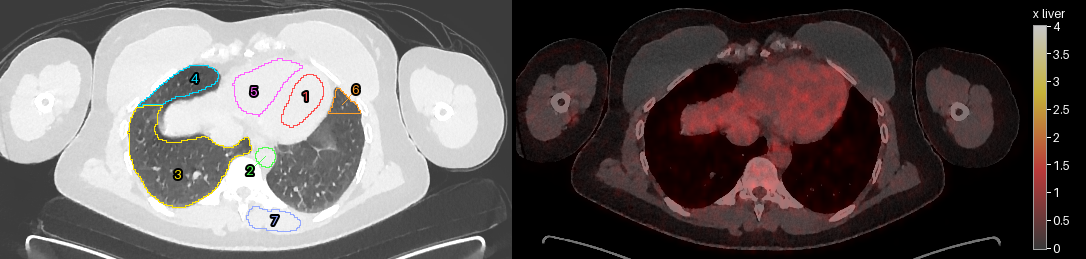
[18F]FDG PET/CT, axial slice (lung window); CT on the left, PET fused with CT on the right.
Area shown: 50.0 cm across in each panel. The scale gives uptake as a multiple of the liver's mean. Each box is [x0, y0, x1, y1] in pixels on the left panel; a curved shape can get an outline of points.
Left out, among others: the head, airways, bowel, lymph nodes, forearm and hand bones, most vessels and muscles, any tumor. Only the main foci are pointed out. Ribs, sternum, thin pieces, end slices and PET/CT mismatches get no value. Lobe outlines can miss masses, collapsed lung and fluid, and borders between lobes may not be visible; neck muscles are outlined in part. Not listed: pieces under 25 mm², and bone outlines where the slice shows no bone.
Level of the lung bases and upper abdomen.
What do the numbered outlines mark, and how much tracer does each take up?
1: left ventricle, mean uptake 0.8 times the liver's
2: aorta, mean uptake 0.7 times the liver's
3: right lower lobe, mean uptake 0.2 times the liver's
4: right middle lobe, mean uptake 0.1 times the liver's
5: right ventricle, mean uptake 0.7 times the liver's
6: left upper lobe
7: left deep back muscles, mean uptake 0.2 times the liver's
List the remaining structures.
Liver: [159, 90, 235, 138]; mean uptake on this slice 1.0 times the whole liver's mean
Left lower lobe: [267, 114, 364, 213]; mean uptake 0.2 times the liver's
Myocardium: outline 303,68 316,69 327,78 331,89 327,111 313,130 299,139 283,141 269,136 263,130 260,115 274,101 284,83; mean uptake 0.9 times the liver's
Inferior vena cava: [210, 119, 241, 144]; mean uptake 0.9 times the liver's
Right deep back muscles: [191, 203, 239, 228]; mean uptake 0.2 times the liver's
Left humerus: [434, 102, 453, 121]; mean uptake 0.2 times the liver's
Right humerus: [34, 91, 52, 112]; mean uptake 0.2 times the liver's
Vertebrae (parts of two levels): [213, 157, 272, 209] and [239, 206, 246, 219]; mean uptake 0.8 times the liver's
Right ribs: [152, 69, 176, 90] and [127, 98, 139, 111] and [120, 120, 126, 139] and [124, 152, 131, 173] and [200, 181, 226, 204] and [149, 197, 173, 214]
Left ribs: [311, 60, 339, 84] and [357, 98, 367, 114] and [365, 125, 371, 142] and [357, 160, 365, 182] and [261, 182, 285, 208] and [314, 205, 337, 221]